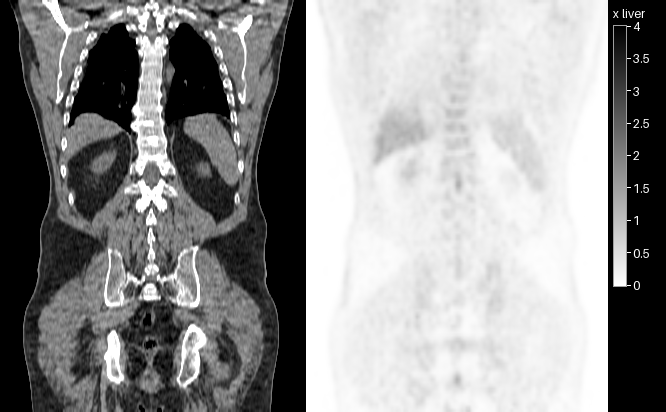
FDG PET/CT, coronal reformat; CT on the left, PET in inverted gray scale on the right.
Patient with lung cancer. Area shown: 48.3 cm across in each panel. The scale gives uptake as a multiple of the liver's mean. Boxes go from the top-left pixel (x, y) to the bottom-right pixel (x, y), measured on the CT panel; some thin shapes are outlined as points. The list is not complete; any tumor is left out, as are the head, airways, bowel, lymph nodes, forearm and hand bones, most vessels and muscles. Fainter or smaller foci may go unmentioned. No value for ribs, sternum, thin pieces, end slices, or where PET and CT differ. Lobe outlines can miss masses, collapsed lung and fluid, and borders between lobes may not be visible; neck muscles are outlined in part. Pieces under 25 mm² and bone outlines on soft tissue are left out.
The plane lies in the back part of the trunk.
Structures:
Left kidney: (198, 162) to (210, 174)
Right kidney: (91, 153) to (115, 171)
Liver: (67, 112) to (120, 158); here 1.1 times the whole liver's mean
Left lower lobe: (166, 25) to (229, 124); mean uptake 0.3 times the liver's
Right lower lobe: (70, 53) to (137, 133); mean uptake 0.4 times the liver's
Left upper lobe: (177, 25) to (188, 33)
Right upper lobe: (88, 25) to (135, 61); mean uptake 0.3 times the liver's
Spleen: (184, 115) to (237, 186); mean uptake 0.6 times the liver's
Aorta: (167, 66) to (174, 83)
Left deep back muscles: (156, 203) to (192, 267) and (159, 0) to (174, 8); mean uptake 0.3 times the liver's
Right deep back muscles: (110, 203) to (145, 271) and (126, 0) to (144, 8); mean uptake 0.3 times the liver's
Left gluteus maximus: outline (238, 293) (243, 293) (245, 299) (255, 309) (259, 321) (261, 345) (255, 367) (251, 374) (248, 375) (243, 386) (235, 393) (232, 411) (219, 411) (217, 402) (219, 390) (226, 390) (227, 387) (232, 387) (242, 374) (243, 362) (233, 336) (233, 325) (234, 321) (237, 320) (238, 306) (240, 305); mean uptake 0.2 times the liver's
Right gluteus maximus: (40, 281) to (87, 411); mean uptake 0.3 times the liver's
Left gluteus medius: (197, 253) to (237, 324); mean uptake 0.3 times the liver's
Right gluteus medius: (83, 253) to (106, 311); mean uptake 0.3 times the liver's
Left ilium: (175, 247) to (199, 308); mean uptake 0.5 times the liver's
Left hip bone: (177, 325) to (205, 386); mean uptake 0.4 times the liver's
Right ilium: (105, 250) to (124, 305); mean uptake 0.5 times the liver's
Right hip bone: (104, 331) to (123, 383); mean uptake 0.4 times the liver's
Sacrum: (121, 275) to (144, 305) and (156, 275) to (180, 305) and (140, 284) to (159, 299); mean uptake 0.3 times the liver's
Left scapula: outline (246, 16) (251, 16) (251, 24) (243, 37) (245, 47) (245, 68) (243, 72) (245, 99) (244, 102) (241, 102) (238, 94) (242, 94) (244, 90) (242, 86) (244, 50) (238, 34) (234, 30) (227, 30) (226, 27) (219, 27) (219, 25) (220, 22) (223, 22) (224, 25) (231, 25) (234, 28) (235, 25) (240, 25) and (251, 0) to (264, 2); mean uptake 0.3 times the liver's
Right scapula: outline (42, 0) (57, 0) (60, 15) (69, 28) (71, 28) (72, 25) (78, 25) (78, 27) (80, 28) (82, 22) (84, 25) (86, 25) (86, 30) (72, 30) (71, 33) (68, 34) (66, 46) (64, 47) (63, 55) (60, 59) (60, 77) (58, 86) (62, 96) (59, 102) (57, 102) (57, 81) (61, 50) (65, 40) (65, 34) (64, 31) (61, 30) (60, 25) (57, 24) (57, 22) (53, 18) (52, 12) (50, 11) (48, 6) (45, 5); mean uptake 0.5 times the liver's
Vertebrae (parts of 17 levels): (145, 0) to (158, 11) and (127, 6) to (148, 21) and (154, 6) to (174, 21) and (156, 19) to (164, 30) and (138, 22) to (146, 30) and (142, 37) to (163, 52) and (142, 53) to (161, 68) and (140, 66) to (161, 80) and (138, 81) to (160, 93) and (135, 94) to (160, 108) and (135, 109) to (162, 124) and (135, 125) to (165, 139) and (137, 140) to (166, 158) and (137, 159) to (167, 174) and (125, 181) to (174, 208) and (136, 200) to (139, 211) and (162, 200) to (166, 211) and (146, 209) to (155, 224) and (148, 228) to (154, 242) and (148, 247) to (154, 264) and (145, 265) to (158, 274); mean uptake 0.6 times the liver's
Right ribs: (112, 12) to (120, 18) and (127, 25) to (135, 30) and (86, 34) to (95, 43) and (136, 34) to (141, 43) and (80, 50) to (86, 61) and (140, 50) to (142, 55) and (75, 66) to (80, 77) and (70, 81) to (77, 90) and (66, 97) to (72, 105) and (64, 112) to (68, 124) and (62, 137) to (66, 149) and (61, 165) to (65, 177) and (130, 165) to (135, 171) and (69, 194) to (72, 205)
Left ribs: (178, 9) to (194, 18) and (168, 22) to (177, 30) and (205, 31) to (215, 40) and (162, 34) to (166, 43) and (215, 47) to (222, 58) and (220, 66) to (226, 74) and (224, 81) to (231, 90) and (227, 94) to (234, 105) and (231, 112) to (236, 124) and (234, 134) to (238, 143) and (239, 162) to (243, 171) and (170, 165) to (174, 171) and (235, 194) to (239, 202)